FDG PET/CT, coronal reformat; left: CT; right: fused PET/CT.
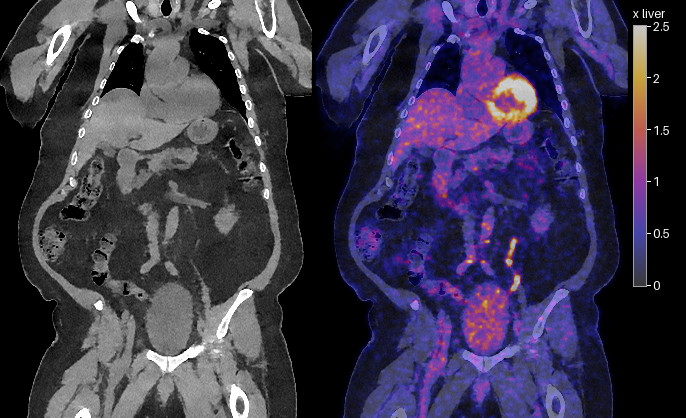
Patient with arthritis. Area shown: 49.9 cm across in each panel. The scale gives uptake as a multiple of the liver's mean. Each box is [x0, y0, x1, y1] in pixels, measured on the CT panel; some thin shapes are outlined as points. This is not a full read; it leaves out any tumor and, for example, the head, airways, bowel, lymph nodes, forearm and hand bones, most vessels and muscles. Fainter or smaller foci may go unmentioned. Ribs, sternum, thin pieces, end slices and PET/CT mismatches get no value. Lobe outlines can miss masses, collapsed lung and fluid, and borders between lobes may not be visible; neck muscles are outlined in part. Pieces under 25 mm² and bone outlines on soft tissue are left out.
The plane lies in the front part of the trunk.
Outlined structures:
Bladder: [146, 284, 193, 353]; up to 2.4 x liver
Gallbladder: [97, 141, 114, 154]
Left kidney: [215, 205, 235, 232]
Liver: [76, 86, 184, 169]; here 1.0 times the whole liver's mean
Lower lobe of the left lung: [239, 110, 246, 118]
Middle lobe of the right lung: [102, 71, 142, 93]; about 0.2 x liver
Upper lobe of the left lung: [189, 31, 245, 110]; about 0.2 x liver
Upper lobe of the right lung: [112, 43, 143, 75]; about 0.2 x liver
Pancreas: [147, 146, 197, 164] and [135, 170, 150, 187]; about 0.7 x liver
Stomach with its contents: [187, 118, 217, 143]; about 0.8 x liver
Left lobe of the thyroid: [169, 0, 179, 18]
Right lobe of the thyroid: [149, 0, 160, 17]; about 0.8 x liver
Heart muscle: outline 195,74 204,75 213,81 217,86 219,103 211,114 185,119 177,113 171,102 172,100 177,100 182,109 190,114 206,111 214,103 214,93 203,80 194,80 187,88 182,90 178,88 180,81; above the display maximum of 2.5 x liver
Right atrium: [139, 83, 162, 117]; about 0.8 x liver
Left ventricle: [172, 81, 213, 113]; about 2.0 x liver
Right ventricle: [157, 100, 184, 124]; about 1.0 x liver
Aorta: [145, 39, 178, 97] and [164, 206, 178, 243]; about 0.9 x liver
Left iliac artery: [166, 262, 178, 276] and [197, 318, 203, 324]
Right common iliac artery: [140, 260, 153, 273]; about 0.9 x liver
Right iliac artery: [122, 310, 128, 322]
Right femoral artery: [113, 359, 116, 366]
Left iliac or femoral vein: [197, 322, 201, 333]
Right external iliac or femoral vein: [119, 315, 135, 368]; about 0.8 x liver
IVC: [146, 212, 157, 254]; about 0.5 x liver
Portal or splenic vein: [169, 161, 188, 168] and [149, 163, 165, 169] and [130, 134, 135, 137]
Pulmonary artery: [171, 58, 187, 80]; about 0.9 x liver
Left gluteus medius: [238, 302, 259, 343]; about 0.6 x liver
Left gluteus minimus: [230, 305, 246, 347]; about 0.4 x liver
Left iliopsoas muscle: [204, 292, 237, 339] and [222, 353, 236, 387]; about 0.4 x liver
Right iliopsoas muscle: [99, 308, 126, 363]; about 0.3 x liver
Left iliac bone: outline 241,289 251,289 251,293 237,304 230,315 225,333 223,336 218,337 217,330 219,325 235,302; about 0.5 x liver
Left pubis: [168, 348, 196, 371]; about 0.5 x liver
Right pubis: [147, 350, 165, 369]; about 0.7 x liver
Right iliac bone: [94, 300, 101, 308]
Left clavicle: [208, 0, 219, 8]
Right clavicle: [126, 0, 140, 22] and [149, 31, 151, 35]
Left femur: [229, 383, 248, 417] and [215, 349, 217, 352]; about 0.3 x liver
Right femur: [74, 408, 90, 417]
Left humerus: [255, 0, 275, 37]; about 0.3 x liver
Right humerus: [46, 24, 69, 64]; about 0.4 x liver
Right ribs: [130, 34, 142, 42] and [117, 46, 123, 53] and [110, 61, 114, 69] and [100, 79, 105, 88] and [92, 96, 97, 104] and [84, 109, 90, 118] and [79, 128, 83, 137] and [71, 153, 76, 163] and [69, 178, 72, 185]
Left ribs: [197, 28, 208, 34] and [218, 35, 226, 42] and [228, 51, 234, 59] and [235, 70, 240, 77] and [239, 85, 245, 93] and [246, 100, 250, 109] and [249, 119, 252, 127] and [255, 136, 260, 144] and [261, 163, 264, 170] and [264, 189, 267, 198]
On PET there is increased uptake at [167, 300, 170, 304], in or next to the bladder (up to 2.2 x liver).
Further areas of uptake in the abdomen or pelvis: [194, 275, 203, 289], [193, 239, 199, 254] and [190, 258, 195, 264]; highest among them: peak above the display maximum of 2.5 x liver.